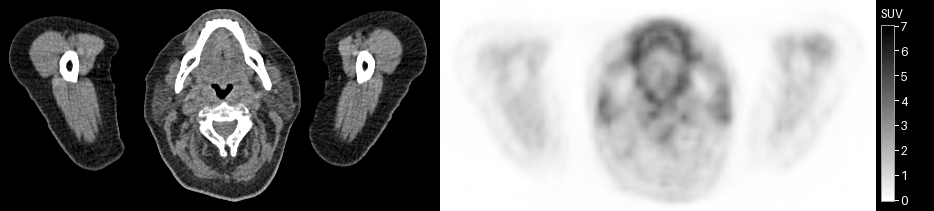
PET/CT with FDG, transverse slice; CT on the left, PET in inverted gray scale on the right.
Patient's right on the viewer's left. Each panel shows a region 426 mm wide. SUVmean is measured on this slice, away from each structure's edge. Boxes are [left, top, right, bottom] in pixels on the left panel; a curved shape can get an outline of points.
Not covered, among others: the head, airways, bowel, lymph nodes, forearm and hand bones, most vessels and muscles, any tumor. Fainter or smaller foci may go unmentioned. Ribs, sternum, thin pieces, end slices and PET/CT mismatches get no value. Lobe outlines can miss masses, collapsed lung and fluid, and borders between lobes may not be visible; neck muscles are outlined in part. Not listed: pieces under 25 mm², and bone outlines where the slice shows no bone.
Level of the upper cervical spine.
[{"structure": "left humerus", "location": "[356, 51, 374, 83]", "uptake": "mean SUV 0.9"}, {"structure": "right humerus", "location": "[60, 50, 78, 82]", "uptake": "mean SUV 1.3"}, {"structure": "cervical vertebra", "location": "[199, 103, 250, 156]", "uptake": "mean SUV 2.1"}]
An area of increased uptake lies at the level of the upper neck, near the midline, next to the spine, covering [186, 22, 260, 107]; SUV up to 5.2 here. A focus of increased uptake lies at the level of the upper neck, far right of the midline, at [159, 97, 169, 121]; SUV up to 3.9 here. Focal uptake at the level of the upper neck, far left of the midline, at [280, 111, 287, 119]: SUV up to 3.7 here.